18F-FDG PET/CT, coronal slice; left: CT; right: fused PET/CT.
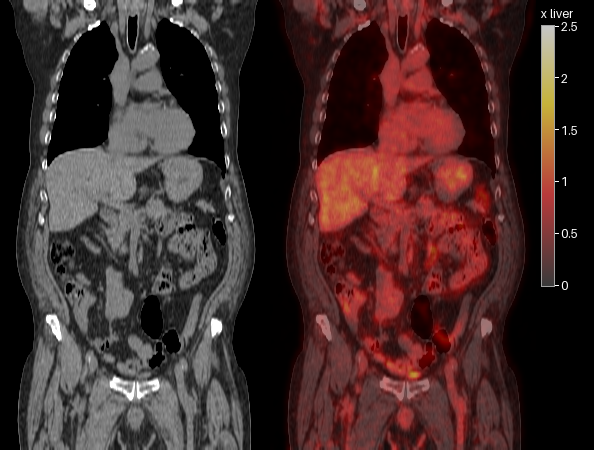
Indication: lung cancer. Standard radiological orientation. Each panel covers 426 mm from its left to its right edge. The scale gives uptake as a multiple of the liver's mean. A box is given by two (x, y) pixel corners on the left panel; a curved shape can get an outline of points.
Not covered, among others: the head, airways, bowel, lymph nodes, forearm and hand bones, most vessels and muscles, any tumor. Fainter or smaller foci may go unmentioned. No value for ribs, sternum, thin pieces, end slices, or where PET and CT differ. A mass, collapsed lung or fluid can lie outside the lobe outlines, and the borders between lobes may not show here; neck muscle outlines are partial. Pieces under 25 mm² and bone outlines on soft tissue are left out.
The plane lies in the middle of the trunk.
On this slice:
- Bladder: (137, 375)-(148, 380)
- Liver: (45, 147)-(157, 233); mean uptake on this slice 1.0 times the whole liver's mean
- Lower lobe of the left lung: outline (189, 147) (191, 150) (218, 150) (219, 153) (222, 153) (225, 166) (223, 177) (223, 169) (214, 158) (188, 152)
- Lower lobe of the right lung: (48, 134)-(104, 161); about 0.2 x liver
- Middle lobe of the right lung: (51, 94)-(110, 143); about 0.2 x liver
- Upper lobe of the left lung: (156, 19)-(223, 152); about 0.2 x liver
- Upper lobe of the right lung: (59, 22)-(117, 96); about 0.2 x liver
- Pancreas: outline (152, 200) (162, 200) (164, 206) (176, 209) (174, 215) (166, 215) (165, 218) (158, 218) (157, 221) (152, 221) (145, 211) (139, 211) (138, 218) (134, 219) (127, 233) (124, 234) (127, 252) (121, 252) (120, 249) (116, 249) (114, 252) (111, 249) (111, 244) (108, 243) (108, 237) (105, 233) (106, 228) (117, 221) (119, 212) (137, 212) (138, 209) (143, 209); about 0.7 x liver
- Stomach with its contents: (161, 156)-(202, 202); about 0.8 x liver
- Heart muscle: outline (166, 106) (180, 106) (181, 109) (185, 109) (195, 125) (193, 143) (187, 149) (182, 149) (181, 152) (155, 152) (150, 146) (151, 141) (154, 141) (155, 144) (162, 144) (163, 147) (175, 147) (176, 144) (183, 144) (188, 136) (188, 128) (182, 116) (174, 115) (173, 111) (164, 111); about 0.4 x liver
- Left atrium: (128, 106)-(161, 136); about 0.8 x liver
- Right atrium: (109, 112)-(138, 149); about 0.8 x liver
- Left ventricle: (152, 112)-(187, 146); about 0.8 x liver
- Aorta: (133, 47)-(158, 71); about 0.8 x liver
- Left external iliac or femoral artery: (180, 359)-(187, 371)
- Right external iliac or femoral artery: (85, 350)-(92, 361)
- Left external iliac or femoral vein: (174, 366)-(185, 396)
- Right external iliac or femoral vein: (89, 356)-(96, 374)
- IVC: (108, 137)-(127, 158)
- Portal or splenic vein: (94, 197)-(131, 211) and (135, 216)-(145, 224)
- Pulmonary artery: (133, 72)-(160, 90); about 0.8 x liver
- Left iliopsoas muscle: (194, 331)-(212, 386); about 0.2 x liver
- Right iliopsoas muscle: (60, 331)-(83, 393); about 0.3 x liver
- Left pubis: (136, 378)-(158, 399); about 0.4 x liver
- Left iliac bone: (211, 319)-(220, 333); about 0.3 x liver
- Right pubis: (110, 378)-(134, 399); about 0.5 x liver
- Right iliac bone: (46, 316)-(60, 340); about 0.5 x liver
- Left clavicle: (172, 0)-(181, 5)
- Right clavicle: (84, 0)-(94, 8)
- Right ribs: (88, 22)-(99, 30) and (74, 34)-(80, 40) and (63, 50)-(69, 61) and (56, 72)-(61, 80) and (52, 94)-(58, 102) and (50, 112)-(55, 121) and (45, 131)-(50, 143) and (43, 159)-(46, 168) and (41, 191)-(46, 199)
- Left ribs: (171, 19)-(181, 27) and (191, 31)-(198, 36) and (205, 47)-(212, 52) and (212, 62)-(217, 71) and (215, 84)-(220, 93) and (218, 103)-(223, 111) and (221, 125)-(225, 136) and (225, 156)-(228, 168) and (225, 187)-(230, 199)